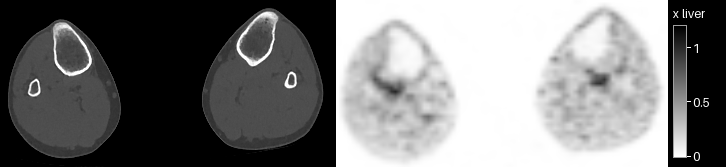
PET/CT with FDG, transverse slice (bone window); CT on the left, PET in inverted gray scale on the right.
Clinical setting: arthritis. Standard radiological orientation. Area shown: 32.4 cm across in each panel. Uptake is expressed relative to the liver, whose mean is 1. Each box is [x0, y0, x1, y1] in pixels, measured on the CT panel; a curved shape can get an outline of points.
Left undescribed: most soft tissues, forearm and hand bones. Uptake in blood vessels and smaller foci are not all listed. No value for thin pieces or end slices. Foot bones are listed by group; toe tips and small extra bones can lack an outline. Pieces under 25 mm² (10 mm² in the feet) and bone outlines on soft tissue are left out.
The slice passes through the lower legs.
[{"structure": "left fibula", "location": "[285, 71, 297, 88]"}, {"structure": "right fibula", "location": "[28, 79, 41, 96]"}, {"structure": "left tibia", "location": "[237, 10, 278, 65]", "uptake": "mean uptake 0.1 times the liver's"}, {"structure": "right tibia", "location": "[51, 20, 92, 76]", "uptake": "mean uptake 0.1 times the liver's"}]